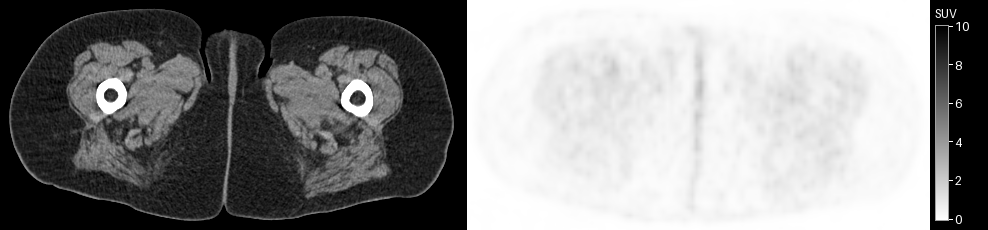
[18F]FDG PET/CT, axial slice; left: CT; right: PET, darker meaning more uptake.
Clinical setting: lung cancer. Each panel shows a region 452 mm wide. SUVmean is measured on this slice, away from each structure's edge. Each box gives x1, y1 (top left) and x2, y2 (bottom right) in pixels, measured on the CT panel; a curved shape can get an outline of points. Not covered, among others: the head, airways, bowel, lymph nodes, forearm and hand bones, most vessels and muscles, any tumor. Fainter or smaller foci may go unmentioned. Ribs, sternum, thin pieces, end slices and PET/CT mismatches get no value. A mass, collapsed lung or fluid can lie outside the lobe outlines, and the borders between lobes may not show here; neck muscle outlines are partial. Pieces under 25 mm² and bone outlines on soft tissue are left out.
Upper thighs.
Left gluteus maximus x1=311 y1=133 x2=381 y2=189: SUVmean 0.8. The right gluteus maximus is at x1=83 y1=133 x2=141 y2=180, SUVmean 0.7. Left femur, x1=341 y1=79 x2=372 y2=116, SUVmean 0.7. Right femur, x1=96 y1=78 x2=126 y2=113, SUVmean 0.8.